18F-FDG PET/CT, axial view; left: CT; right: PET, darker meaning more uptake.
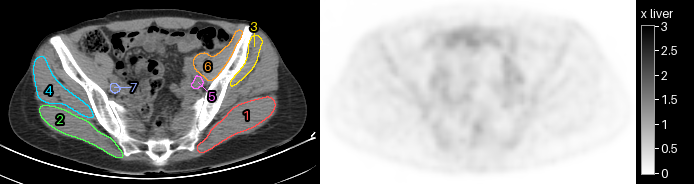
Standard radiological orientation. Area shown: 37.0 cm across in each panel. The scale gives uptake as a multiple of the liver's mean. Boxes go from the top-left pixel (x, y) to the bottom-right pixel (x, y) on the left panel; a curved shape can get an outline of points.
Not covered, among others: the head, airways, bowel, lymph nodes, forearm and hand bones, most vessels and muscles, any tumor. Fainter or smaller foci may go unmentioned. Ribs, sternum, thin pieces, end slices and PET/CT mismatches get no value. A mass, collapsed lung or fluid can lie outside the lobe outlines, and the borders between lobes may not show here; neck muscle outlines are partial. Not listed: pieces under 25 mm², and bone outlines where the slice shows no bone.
Pelvic level.
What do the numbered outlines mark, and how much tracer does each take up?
1: left gluteus maximus, mean uptake 0.2 times the liver's
2: right gluteus maximus, mean uptake 0.2 times the liver's
3: left gluteus minimus, mean uptake 0.2 times the liver's
4: right gluteus medius, mean uptake 0.3 times the liver's
5: left iliac vein
6: left iliopsoas, mean uptake 0.2 times the liver's
7: right iliac vein
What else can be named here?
Left iliac artery: (191, 70) to (196, 75)
Right iliac artery: (111, 76) to (117, 82)
Left gluteus medius: (227, 42) to (275, 103); mean uptake 0.2 times the liver's
Right gluteus minimus: outline (49, 48) (54, 51) (61, 67) (81, 87) (83, 96) (69, 88) (56, 75) (47, 58)
Right iliopsoas: (70, 47) to (113, 87); mean uptake 0.3 times the liver's
Left ilium: outline (246, 26) (252, 26) (254, 30) (246, 47) (244, 62) (229, 80) (213, 117) (200, 129) (202, 99) (230, 61); mean uptake 0.5 times the liver's
Right ilium: outline (54, 36) (60, 38) (79, 68) (105, 94) (119, 127) (116, 135) (99, 122) (87, 92) (64, 69) (50, 42); mean uptake 0.5 times the liver's
Sacrum: outline (194, 125) (198, 128) (198, 135) (192, 150) (176, 149) (161, 164) (156, 163) (146, 152) (148, 146) (145, 143) (149, 140) (168, 140) (172, 142) (169, 148) (176, 149) and outline (111, 102) (123, 108) (124, 129) (130, 138) (139, 143) (139, 151) (124, 154) (118, 141) (120, 126) and (193, 100) to (202, 118); mean uptake 0.5 times the liver's